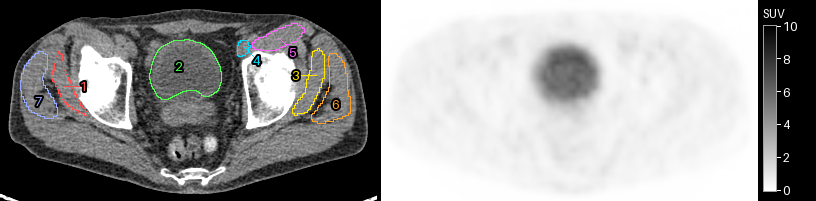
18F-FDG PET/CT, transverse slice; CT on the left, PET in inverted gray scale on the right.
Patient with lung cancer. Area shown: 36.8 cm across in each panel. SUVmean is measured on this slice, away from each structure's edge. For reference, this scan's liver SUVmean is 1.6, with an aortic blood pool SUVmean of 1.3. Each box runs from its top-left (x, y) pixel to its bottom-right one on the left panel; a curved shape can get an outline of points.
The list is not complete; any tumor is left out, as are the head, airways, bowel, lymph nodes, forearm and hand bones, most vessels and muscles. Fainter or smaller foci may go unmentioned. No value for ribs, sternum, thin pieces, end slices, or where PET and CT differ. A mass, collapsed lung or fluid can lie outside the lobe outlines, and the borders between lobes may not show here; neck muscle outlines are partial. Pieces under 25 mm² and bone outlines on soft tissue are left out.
The slice passes through the pelvis.
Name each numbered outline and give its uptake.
1: right gluteus minimus, SUVmean 0.7
2: urinary bladder, peak SUV 6.9 in this picture
3: left gluteus minimus, SUVmean 0.8
4: left external iliac or femoral vein
5: left iliopsoas, SUVmean 0.7
6: left gluteus medius, SUVmean 0.6
7: right gluteus medius, SUVmean 0.6
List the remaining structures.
Left external iliac or femoral artery: (248, 33) to (257, 42)
Right external iliac or femoral artery: (115, 34) to (125, 44)
Right external iliac or femoral vein: (125, 40) to (136, 56)
Left gluteus maximus: outline (349, 114) (350, 123) (344, 135) (330, 146) (277, 159) (242, 175) (229, 172) (235, 157) (274, 134) (305, 125) (330, 124); SUVmean 0.5
Right gluteus maximus: outline (29, 113) (52, 122) (87, 127) (127, 145) (147, 157) (159, 176) (152, 178) (88, 153) (58, 149) (44, 143) (29, 127); SUVmean 0.5
Right iliopsoas: (74, 27) to (124, 56); SUVmean 0.7
Left ilium and acetabulum: (241, 51) to (294, 127); SUVmean 0.5
Right ilium and acetabulum: (80, 47) to (131, 129); SUVmean 0.5
Sacrum: (161, 167) to (224, 183); SUVmean 0.5
Left femur: (264, 69) to (295, 96)